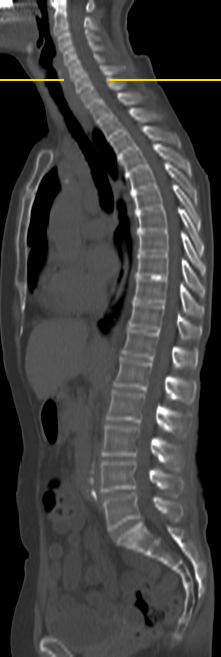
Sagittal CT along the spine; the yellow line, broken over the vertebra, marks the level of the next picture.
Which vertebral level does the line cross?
The line runs through the body of C6.
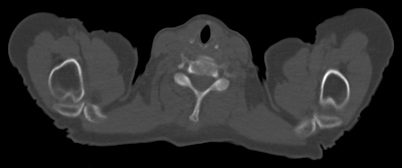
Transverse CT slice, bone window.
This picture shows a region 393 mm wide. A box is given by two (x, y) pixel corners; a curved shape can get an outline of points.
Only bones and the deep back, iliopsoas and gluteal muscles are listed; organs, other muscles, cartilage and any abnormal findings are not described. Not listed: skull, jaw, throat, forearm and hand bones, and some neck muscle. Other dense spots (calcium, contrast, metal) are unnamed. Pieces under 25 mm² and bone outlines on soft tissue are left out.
[{"structure": "C6", "location": "(177, 55)-(226, 77) and (208, 86)-(226, 91) and (224, 72)-(233, 76) and (179, 81)-(187, 85)"}, {"structure": "part of C7", "location": "outline (176, 74) (186, 75) (190, 85) (199, 92) (206, 91) (219, 78) (226, 78) (229, 84) (227, 87) (224, 85) (211, 87) (201, 97) (196, 115) (198, 119) (193, 120) (190, 119) (190, 115) (196, 107) (196, 94) (186, 82) (181, 80) (176, 82) (174, 80)"}, {"structure": "left clavicle", "location": "(294, 118)-(315, 132)"}, {"structure": "right clavicle", "location": "(83, 103)-(106, 120)"}, {"structure": "left humerus", "location": "(317, 68)-(350, 111)"}, {"structure": "right humerus", "location": "(48, 58)-(84, 102)"}, {"structure": "left scapula", "location": "(313, 109)-(341, 128)"}, {"structure": "right scapula", "location": "(55, 100)-(86, 116)"}, {"structure": "left paraspinal muscles (part)", "location": "(204, 95)-(227, 120)"}, {"structure": "right paraspinal muscles (part)", "location": "(162, 89)-(189, 117)"}]